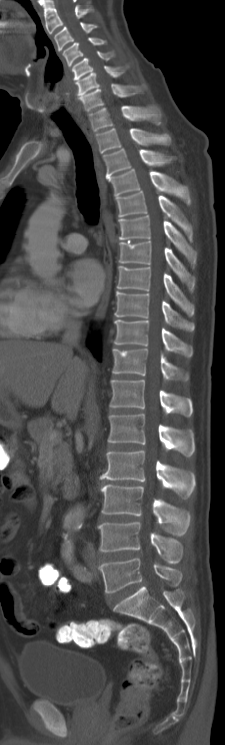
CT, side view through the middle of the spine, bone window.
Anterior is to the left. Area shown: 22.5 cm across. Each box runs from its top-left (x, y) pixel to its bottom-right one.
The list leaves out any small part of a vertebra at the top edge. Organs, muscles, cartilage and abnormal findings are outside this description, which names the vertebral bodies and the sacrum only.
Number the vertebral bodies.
The vertebral bodies shown are:
C2: (43, 5) to (62, 33) (with the dens)
C3: (56, 31) to (70, 46)
C4: (64, 46) to (79, 60)
C5: (73, 61) to (89, 76)
C6: (78, 75) to (96, 93)
C7: (83, 91) to (101, 108)
T1: (90, 110) to (111, 129)
T2: (96, 131) to (118, 150)
T3: (104, 151) to (128, 172)
T4: (112, 171) to (138, 193)
T5: (117, 193) to (147, 215)
T6: (120, 216) to (150, 238)
T7: (120, 241) to (151, 263)
T8: (118, 268) to (150, 289)
T9: (117, 293) to (148, 317)
T10: (115, 321) to (148, 344)
T11: (113, 349) to (147, 374)
T12: (112, 381) to (143, 407)
L1: (109, 415) to (145, 443)
L2: (106, 451) to (143, 480)
L3: (104, 485) to (142, 515)
L4: (101, 523) to (139, 551)
L5: (101, 559) to (140, 592)
Sacrum and coccyx: (114, 586) to (196, 733)